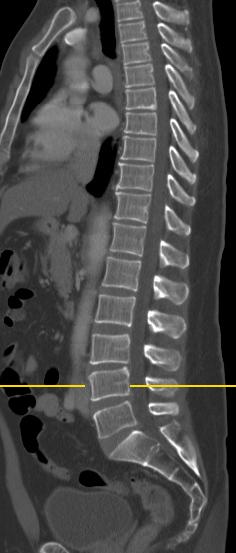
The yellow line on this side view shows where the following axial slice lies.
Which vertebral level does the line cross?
The line runs through the body of L4.
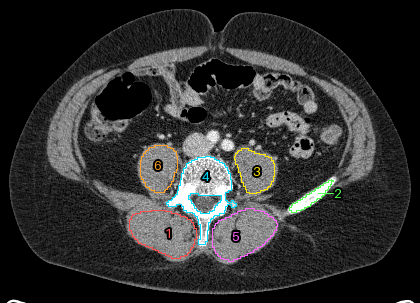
Transverse CT slice, soft-tissue window.
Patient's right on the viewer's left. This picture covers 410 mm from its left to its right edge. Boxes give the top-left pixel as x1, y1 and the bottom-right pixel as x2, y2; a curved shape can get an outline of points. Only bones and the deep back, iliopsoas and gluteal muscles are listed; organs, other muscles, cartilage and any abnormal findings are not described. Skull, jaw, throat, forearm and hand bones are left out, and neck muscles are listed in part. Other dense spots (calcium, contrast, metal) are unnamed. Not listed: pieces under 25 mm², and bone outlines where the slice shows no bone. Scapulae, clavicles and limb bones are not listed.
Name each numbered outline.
1: right deep back muscles
2: left hip bone
3: left psoas
4: L4 vertebra
5: left deep back muscles
6: right psoas